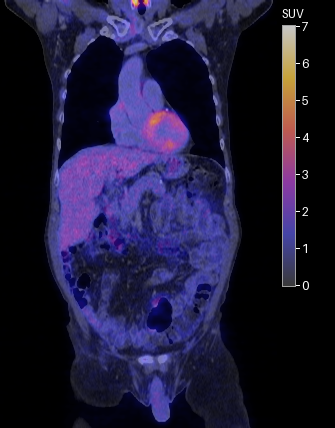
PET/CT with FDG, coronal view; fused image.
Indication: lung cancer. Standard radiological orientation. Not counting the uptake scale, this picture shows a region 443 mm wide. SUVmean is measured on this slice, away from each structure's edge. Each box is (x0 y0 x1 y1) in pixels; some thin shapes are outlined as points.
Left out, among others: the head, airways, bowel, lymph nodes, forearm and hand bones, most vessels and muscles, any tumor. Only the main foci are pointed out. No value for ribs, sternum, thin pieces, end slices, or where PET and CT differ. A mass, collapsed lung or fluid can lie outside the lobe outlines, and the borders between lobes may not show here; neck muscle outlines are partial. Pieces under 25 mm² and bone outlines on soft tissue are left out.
The plane lies in the front part of the trunk.
Anatomy and uptake:
- Liver: (56 146 162 251); mean SUV 2.1
- Lower lobe of the left lung: (190 131 223 164); mean SUV 0.2, well below the liver
- Lower lobe of the right lung: (59 131 113 164); mean SUV 0.2, well below the liver
- Middle lobe of the right lung: (62 99 116 134); mean SUV 0.2, well below the liver
- Upper lobe of the left lung: (147 39 216 142); mean SUV 0.2, well below the liver
- Upper lobe of the right lung: (65 38 122 104); mean SUV 0.2, well below the liver
- Pancreas: (117 175 164 228); mean SUV 1.5, below the liver
- Stomach with its contents: (156 154 189 177); mean SUV 1.5, below the liver
- Left lobe of the thyroid: (142 19 144 29)
- Right lobe of the thyroid: (132 13 141 31)
- Heart muscle: outline 156,111 175,113 185,122 190,131 189,142 185,149 177,153 164,153 163,151 149,149 145,144 141,128 150,131 156,144 168,150 179,148 184,142 185,133 181,124 173,117 156,119 153,115; mean SUV 2.7, above the liver
- Right atrium: (107 99 136 145); mean SUV 1.5, below the liver
- Left ventricle: (142 116 184 149); mean SUV 2.3, similar to the liver
- Right ventricle: (130 128 147 149); mean SUV 1.4, below the liver
- Aorta: (118 56 150 123); mean SUV 1.4, below the liver
- Portal or splenic vein: (109 171 115 183)
- Pulmonary artery: (141 81 162 108); mean SUV 1.4, below the liver
- Left pubic bone near the pubic tubercle: (158 355 167 363)
- Right pubic bone near the pubic tubercle: (138 355 152 363)
- Left clavicle: (148 17 171 40); mean SUV 0.9
- Right clavicle: (107 15 128 37); mean SUV 1.1
- Right ribs: (100 26 109 37) and (88 39 93 44) and (74 54 78 61) and (64 69 70 78) and (62 90 65 98) and (60 113 62 123) and (57 139 59 149) and (54 171 58 183)
- Left ribs: (164 32 177 40) and (185 41 194 46) and (203 58 207 65) and (209 75 213 83) and (212 96 216 104) and (215 116 219 125) and (219 139 223 149) and (225 167 228 179)
There is a focus of increased uptake in the lower neck, near the midline (SUV up to 6.5 here), at (131 0 139 7). A focus of increased uptake lies in the lower neck, near the midline, at (142 0 148 5); SUV up to 5.2 here.